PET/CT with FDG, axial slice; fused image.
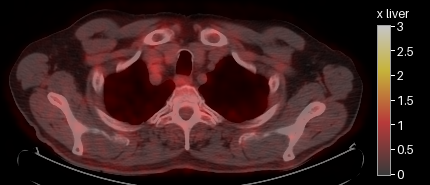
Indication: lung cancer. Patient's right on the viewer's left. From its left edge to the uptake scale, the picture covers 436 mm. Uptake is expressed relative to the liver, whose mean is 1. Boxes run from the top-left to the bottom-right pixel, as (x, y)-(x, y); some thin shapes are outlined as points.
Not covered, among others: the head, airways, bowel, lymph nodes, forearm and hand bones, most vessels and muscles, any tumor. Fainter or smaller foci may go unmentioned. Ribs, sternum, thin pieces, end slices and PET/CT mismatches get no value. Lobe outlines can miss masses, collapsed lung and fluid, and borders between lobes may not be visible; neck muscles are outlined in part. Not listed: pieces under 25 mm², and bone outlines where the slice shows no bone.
Lower neck and top of the chest.
[{"structure": "left upper lobe", "location": "(199, 57)-(267, 122)", "uptake": "mean uptake 0.3 times the liver's"}, {"structure": "right upper lobe", "location": "(106, 61)-(173, 123)", "uptake": "mean uptake 0.3 times the liver's"}, {"structure": "left thyroid lobe", "location": "(185, 43)-(204, 66)"}, {"structure": "right thyroid lobe", "location": "(165, 45)-(184, 64)"}, {"structure": "left deep back muscles", "location": "(192, 124)-(219, 147)", "uptake": "mean uptake 0.4 times the liver's"}, {"structure": "right deep back muscles", "location": "(150, 124)-(182, 148)", "uptake": "mean uptake 0.4 times the liver's"}, {"structure": "left clavicle", "location": "(202, 30)-(229, 46)", "uptake": "mean uptake 0.5 times the liver's"}, {"structure": "right clavicle", "location": "(141, 30)-(169, 45)", "uptake": "mean uptake 0.6 times the liver's"}, {"structure": "left scapula", "location": "outline (313, 101) (321, 102) (325, 108) (304, 125) (292, 158) (286, 160) (283, 156) (289, 144) (289, 138) (285, 134) (260, 141) (240, 140) (242, 135) (290, 123)", "uptake": "mean uptake 0.4 times the liver's"}, {"structure": "right scapula", "location": "outline (52, 92) (65, 97) (81, 121) (111, 131) (124, 140) (116, 141) (103, 134) (86, 131) (80, 137) (82, 151) (80, 154) (75, 153) (66, 117) (48, 98)", "uptake": "mean uptake 0.6 times the liver's"}, {"structure": "vertebrae (parts of two levels)", "location": "(171, 85)-(199, 104) and outline (193, 104) (210, 116) (215, 124) (211, 126) (202, 121) (194, 123) (188, 131) (186, 149) (185, 130) (180, 124) (156, 124) (175, 105) (182, 105) (177, 111) (179, 117) (184, 121) (189, 120) (194, 112) (189, 105)", "uptake": "mean uptake 0.8 times the liver's"}, {"structure": "right ribs", "location": "(116, 46)-(140, 71) and (93, 73)-(103, 92) and outline (170, 100) (170, 108) (160, 114) (156, 121) (133, 130) (113, 127) (98, 111) (122, 123) (137, 126) (154, 116)"}, {"structure": "left ribs", "location": "(233, 54)-(254, 72) and (269, 77)-(277, 92) and (199, 100)-(222, 121) and (247, 106)-(275, 127)"}]